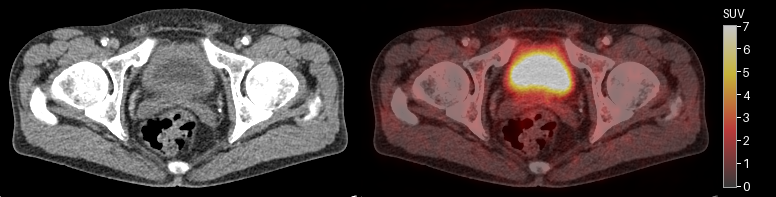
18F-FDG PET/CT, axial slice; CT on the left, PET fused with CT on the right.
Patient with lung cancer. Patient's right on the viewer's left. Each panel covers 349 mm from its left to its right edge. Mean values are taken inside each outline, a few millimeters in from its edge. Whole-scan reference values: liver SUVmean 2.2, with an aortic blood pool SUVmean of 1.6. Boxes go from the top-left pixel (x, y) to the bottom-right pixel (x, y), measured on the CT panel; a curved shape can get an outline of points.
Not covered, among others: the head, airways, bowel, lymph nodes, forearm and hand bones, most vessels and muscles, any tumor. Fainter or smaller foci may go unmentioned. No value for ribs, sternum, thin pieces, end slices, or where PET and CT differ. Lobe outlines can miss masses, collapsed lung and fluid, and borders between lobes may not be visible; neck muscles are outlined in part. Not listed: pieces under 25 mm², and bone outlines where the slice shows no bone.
Pelvis.
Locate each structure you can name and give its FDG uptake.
[{"structure": "urinary bladder", "location": "(143, 43) to (213, 95)", "uptake": "peak above SUV 7, the top of the scale"}, {"structure": "left femoral artery", "location": "(242, 35) to (250, 44)"}, {"structure": "right femoral artery", "location": "(102, 38) to (107, 45)"}, {"structure": "left femoral vein", "location": "(234, 38) to (242, 48)"}, {"structure": "right femoral vein", "location": "(108, 38) to (118, 48)"}, {"structure": "left gluteus maximus", "location": "(200, 121) to (333, 176)", "uptake": "SUVmean 0.7"}, {"structure": "right gluteus maximus", "location": "(25, 123) to (156, 177)", "uptake": "SUVmean 0.7"}, {"structure": "right gluteus medius", "location": "(22, 88) to (30, 107)"}, {"structure": "left iliopsoas", "location": "(251, 35) to (286, 59)", "uptake": "SUVmean 0.7"}, {"structure": "right iliopsoas", "location": "(69, 37) to (99, 54)", "uptake": "SUVmean 0.7"}, {"structure": "left hip bone around the acetabulum", "location": "outline (206, 37) (215, 47) (253, 62) (253, 66) (243, 73) (240, 92) (271, 111) (268, 118) (250, 125) (233, 142) (230, 142) (230, 136) (237, 125) (237, 110) (232, 83) (225, 69) (209, 63) (201, 46) (201, 39)", "uptake": "SUVmean 1.1"}, {"structure": "right hip bone around the acetabulum", "location": "outline (148, 37) (156, 39) (156, 43) (147, 61) (123, 73) (119, 100) (119, 124) (123, 135) (118, 138) (104, 124) (89, 118) (85, 110) (114, 92) (114, 82) (103, 62) (133, 50)", "uptake": "SUVmean 1.1"}, {"structure": "coccyx or lowest sacrum", "location": "(169, 162) to (188, 172)"}, {"structure": "left femur", "location": "(246, 62) to (298, 110) and (304, 98) to (319, 120)", "uptake": "SUVmean 0.7"}, {"structure": "right femur", "location": "(30, 61) to (108, 123)", "uptake": "SUVmean 0.7"}]